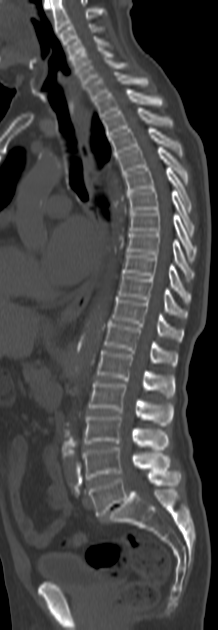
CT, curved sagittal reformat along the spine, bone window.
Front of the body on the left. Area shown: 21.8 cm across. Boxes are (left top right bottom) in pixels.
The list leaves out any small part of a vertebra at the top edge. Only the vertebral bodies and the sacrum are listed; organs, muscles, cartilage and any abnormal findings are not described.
Vertebral bodies, top to bottom:
C2: (51 0 69 32) (only partly shown)
C3: (61 28 75 41)
C4: (67 42 83 55)
C5: (72 55 87 70)
C6: (79 68 95 82)
C7: (88 81 104 97)
T1: (97 96 116 113)
T2: (104 114 125 131)
T3: (111 132 136 152)
T4: (118 151 145 170)
T5: (126 171 152 191)
T6: (129 192 156 209)
T7: (130 213 159 230)
T8: (129 234 159 254)
T9: (126 255 155 275)
T10: (120 277 152 297)
T11: (113 300 146 323)
T12: (107 324 139 348)
L1: (98 352 131 377)
L2: (90 384 125 409)
L3: (85 417 120 440)
L4: (84 447 120 476)
L5: (91 480 123 514)
Sacrum and coccyx: (109 489 195 614)